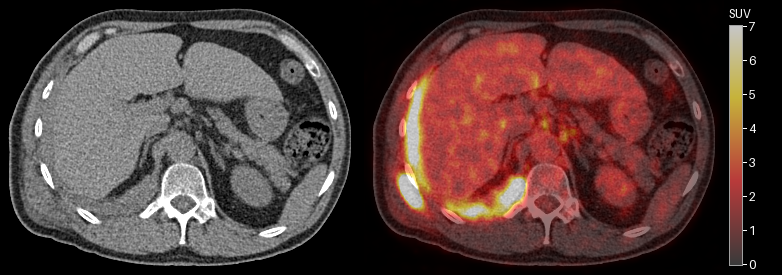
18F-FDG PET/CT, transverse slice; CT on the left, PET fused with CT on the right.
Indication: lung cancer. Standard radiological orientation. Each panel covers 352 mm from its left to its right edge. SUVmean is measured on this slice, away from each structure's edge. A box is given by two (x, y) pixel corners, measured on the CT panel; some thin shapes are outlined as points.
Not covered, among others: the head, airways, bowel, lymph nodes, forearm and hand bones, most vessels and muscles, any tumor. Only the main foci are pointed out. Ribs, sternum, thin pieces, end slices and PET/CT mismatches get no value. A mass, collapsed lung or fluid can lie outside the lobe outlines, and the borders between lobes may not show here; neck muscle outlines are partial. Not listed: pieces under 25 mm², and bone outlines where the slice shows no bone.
Abdominal level.
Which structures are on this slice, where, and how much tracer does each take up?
The left adrenal gland is at (208, 141)-(224, 168). The right adrenal gland is at (139, 138)-(152, 165). Left kidney (231, 166)-(272, 205): SUVmean 2.1. Liver, (45, 34)-(281, 199) and (171, 98)-(187, 113), SUVmean 2.3 away from the focus. Pancreas outline (211, 111) (220, 112) (239, 134) (277, 147) (295, 172) (287, 175) (289, 185) (286, 190) (274, 185) (264, 167) (245, 154) (240, 142) (233, 142) (219, 131): SUVmean 1.2. The spleen is at (279, 164)-(326, 223), SUVmean 1.1. Stomach (247, 98)-(287, 142): SUVmean 2.0. Aorta (167, 132)-(195, 160): SUVmean 2.2. The inferior vena cava is at (144, 115)-(167, 136), SUVmean 1.9. Portal and splenic vein at (125, 98)-(167, 110) and (233, 149)-(243, 159). Left deep back muscles, (188, 223)-(255, 253), SUVmean 0.6. Right deep back muscles (100, 220)-(178, 248): SUVmean 0.7. The vertebra is at (161, 163)-(209, 242), SUVmean 1.7. Right ribs at (43, 83)-(52, 98) and (36, 120)-(41, 136) and (42, 164)-(52, 186) and (141, 199)-(160, 216) and (79, 209)-(99, 222). Left ribs: (307, 62)-(318, 76) and (329, 102)-(336, 119) and (319, 172)-(332, 195) and (205, 199)-(214, 213) and (259, 227)-(284, 236).
An area of increased uptake lies at the edge of the liver, covering (33, 78)-(65, 209); peak above SUV 7, the top of the scale.
Further areas of uptake in the abdomen or pelvis: (82, 177)-(162, 219); peak above SUV 7, the top of the scale.